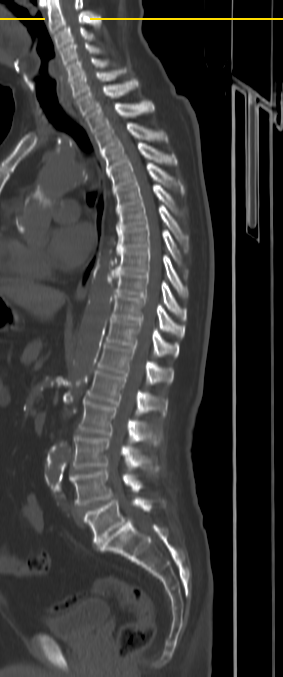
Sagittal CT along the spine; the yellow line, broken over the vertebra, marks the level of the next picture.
Level: C2.
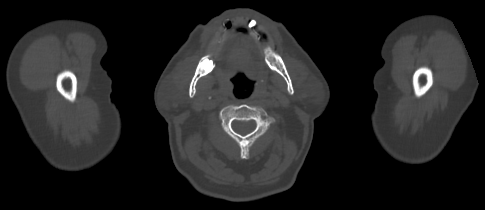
CT, axial slice, bone window.
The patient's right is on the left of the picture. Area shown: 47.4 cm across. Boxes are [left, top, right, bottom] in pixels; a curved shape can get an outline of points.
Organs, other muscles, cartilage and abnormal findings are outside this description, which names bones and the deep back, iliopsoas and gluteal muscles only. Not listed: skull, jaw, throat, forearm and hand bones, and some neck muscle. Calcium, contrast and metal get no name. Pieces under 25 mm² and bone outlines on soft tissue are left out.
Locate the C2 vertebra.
At [219, 104, 273, 158].
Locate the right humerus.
At [56, 69, 77, 102].
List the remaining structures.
Left humerus: [413, 65, 432, 97]